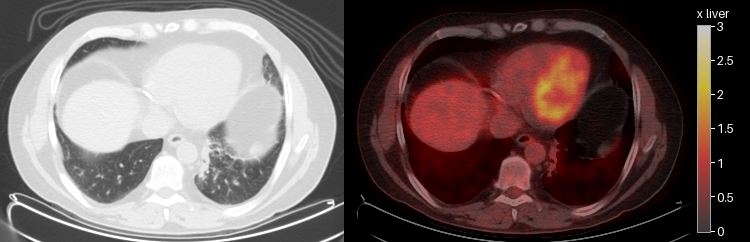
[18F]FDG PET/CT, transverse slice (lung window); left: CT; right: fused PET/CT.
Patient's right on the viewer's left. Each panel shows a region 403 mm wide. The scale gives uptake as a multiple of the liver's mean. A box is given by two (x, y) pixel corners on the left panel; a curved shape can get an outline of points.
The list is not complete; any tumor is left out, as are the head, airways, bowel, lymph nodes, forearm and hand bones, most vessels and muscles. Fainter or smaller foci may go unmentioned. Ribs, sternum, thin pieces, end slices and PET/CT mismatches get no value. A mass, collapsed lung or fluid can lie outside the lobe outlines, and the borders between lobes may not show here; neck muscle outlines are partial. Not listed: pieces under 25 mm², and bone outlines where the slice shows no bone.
Lower chest and upper abdomen.
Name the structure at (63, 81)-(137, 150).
Liver, here 0.9 times the whole liver's mean.
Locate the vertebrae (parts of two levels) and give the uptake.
At (149, 158)-(181, 189) and (147, 195)-(185, 205) and (164, 209)-(168, 217); mean uptake 0.7 times the liver's.
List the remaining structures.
Right ribs: (51, 67)-(61, 94) and (49, 124)-(56, 148) and outline (61, 176) (64, 176) (70, 182) (89, 207) (84, 205) (70, 192)
Inferior vena cava: (141, 115)-(170, 137); mean uptake 0.6 times the liver's
Right atrium: (141, 83)-(169, 120); mean uptake 0.7 times the liver's
Right ventricle: (149, 43)-(217, 100); mean uptake 0.7 times the liver's
Aorta: (176, 142)-(197, 163); mean uptake 0.6 times the liver's
Left upper lobe: (261, 54)-(283, 95)
Right deep back muscles: (124, 205)-(161, 224); mean uptake 0.4 times the liver's
Left ventricle: (189, 55)-(234, 116); mean uptake 1.3 times the liver's
Myocardium: outline (219, 48) (228, 49) (237, 55) (242, 66) (241, 80) (228, 113) (215, 124) (199, 128) (180, 115) (177, 98) (204, 59); mean uptake 1.3 times the liver's
Left ribs: (284, 78)-(291, 116) and (273, 145)-(288, 181) and (223, 204)-(252, 215)
Left lower lobe: (194, 105)-(285, 204); mean uptake 0.3 times the liver's
Sternum: (166, 23)-(177, 31)
Right lower lobe: (53, 113)-(162, 203); mean uptake 0.3 times the liver's
Spleen: (252, 146)-(258, 151)
Left scapula: (295, 136)-(307, 152)
Left deep back muscles: (171, 206)-(213, 224); mean uptake 0.3 times the liver's
Right middle lobe: outline (103, 37) (140, 41) (143, 44) (128, 49) (99, 49) (63, 72) (67, 61) (79, 47)